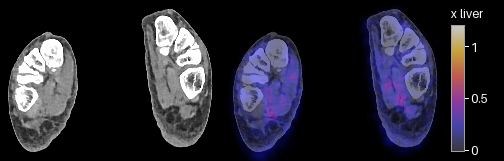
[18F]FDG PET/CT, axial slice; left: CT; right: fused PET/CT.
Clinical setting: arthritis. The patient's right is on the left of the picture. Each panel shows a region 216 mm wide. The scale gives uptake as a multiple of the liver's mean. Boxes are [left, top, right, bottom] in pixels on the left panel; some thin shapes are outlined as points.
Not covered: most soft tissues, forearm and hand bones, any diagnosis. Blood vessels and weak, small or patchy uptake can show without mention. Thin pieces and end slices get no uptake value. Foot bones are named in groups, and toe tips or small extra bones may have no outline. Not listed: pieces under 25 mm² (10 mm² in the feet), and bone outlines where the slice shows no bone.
The slice passes through the ankles or feet.
On this slice:
- Left metatarsal bones: [155, 15, 199, 49]; mean uptake 0.1 times the liver's
- Right tarsal and metatarsal bones: [16, 38, 62, 111]; mean uptake 0.1 times the liver's
- Left tarsal bones: [175, 49, 205, 95] and [158, 46, 171, 55]; mean uptake 0.1 times the liver's